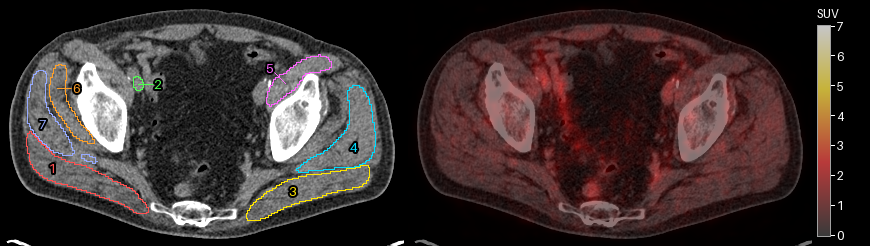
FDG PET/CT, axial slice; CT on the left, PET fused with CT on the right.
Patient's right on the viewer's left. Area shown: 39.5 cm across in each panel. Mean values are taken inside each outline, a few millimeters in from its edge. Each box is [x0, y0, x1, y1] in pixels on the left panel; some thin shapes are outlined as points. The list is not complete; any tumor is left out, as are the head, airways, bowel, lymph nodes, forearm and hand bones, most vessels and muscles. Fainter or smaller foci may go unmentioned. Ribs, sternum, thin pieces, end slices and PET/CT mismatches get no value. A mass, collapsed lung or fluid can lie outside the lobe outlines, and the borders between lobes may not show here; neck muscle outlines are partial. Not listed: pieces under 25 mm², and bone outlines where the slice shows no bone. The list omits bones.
The slice passes through the pelvis.
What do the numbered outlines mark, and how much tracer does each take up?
1: right gluteus maximus, SUVmean about 0.6
2: right external iliac vein
3: left gluteus maximus, SUVmean about 0.6
4: left gluteus medius, SUVmean about 0.9
5: left iliopsoas, SUVmean about 0.8
6: right gluteus minimus, SUVmean about 0.7
7: right gluteus medius, SUVmean about 0.7
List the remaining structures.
Left external iliac artery: [263, 76, 271, 86]
Right external iliac artery: [127, 67, 137, 76]
Left external iliac vein: [253, 81, 266, 104]
Left gluteus minimus: outline 333,79 345,84 342,121 322,147 304,155 303,151 332,106 330,82; SUVmean about 0.8
Right iliopsoas: [72, 45, 131, 98]; SUVmean about 0.9